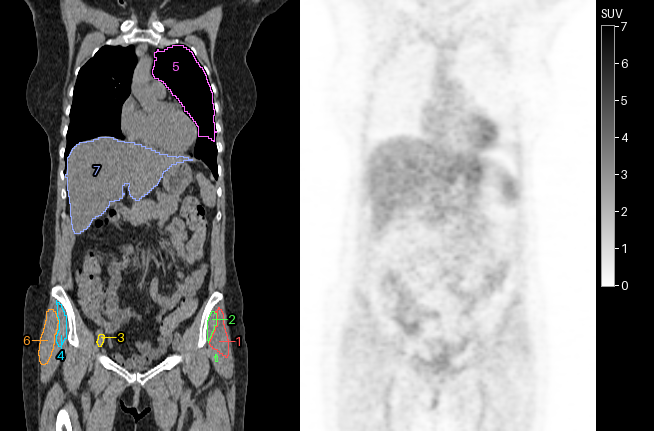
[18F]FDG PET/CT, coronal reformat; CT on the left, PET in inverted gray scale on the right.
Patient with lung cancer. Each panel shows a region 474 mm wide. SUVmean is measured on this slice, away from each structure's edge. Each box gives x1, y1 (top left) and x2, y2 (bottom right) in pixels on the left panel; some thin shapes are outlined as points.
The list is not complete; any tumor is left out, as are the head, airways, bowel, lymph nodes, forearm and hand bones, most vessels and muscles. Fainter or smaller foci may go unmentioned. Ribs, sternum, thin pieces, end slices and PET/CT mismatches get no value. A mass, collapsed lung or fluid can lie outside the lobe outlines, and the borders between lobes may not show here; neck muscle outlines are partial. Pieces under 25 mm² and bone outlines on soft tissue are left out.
The plane lies in the front part of the trunk.
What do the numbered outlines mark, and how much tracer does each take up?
1: left gluteus medius, SUVmean 1.2
2: left gluteus minimus, SUVmean 1.1
3: right external iliac or femoral vein
4: right gluteus minimus, SUVmean 1.0
5: left upper lobe, SUVmean 0.3
6: right gluteus medius, SUVmean 1.0
7: liver, SUVmean 2.2
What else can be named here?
Urinary bladder: x1=117 y1=358 x2=147 y2=370; peak SUV 2.9 in this picture
Gallbladder: x1=110 y1=202 x2=113 y2=205
Left lower lobe: x1=194 y1=137 x2=216 y2=179; SUVmean 0.5
Right lower lobe: outline 96,129 100,129 106,134 74,143 68,150 66,158 64,158 69,139 90,133
Right middle lobe: x1=67 y1=96 x2=125 y2=140; SUVmean 0.3
Right upper lobe: x1=73 y1=45 x2=136 y2=96; SUVmean 0.4
Pancreas: x1=129 y1=193 x2=179 y2=224; SUVmean 2.0
Spleen: x1=196 y1=172 x2=214 y2=205; SUVmean 2.1
Stomach: x1=162 y1=163 x2=191 y2=194; SUVmean 2.4
Myocardium: outline 160,101 176,103 194,122 197,129 196,140 186,151 181,153 170,151 156,140 151,114 155,116 159,130 170,146 183,148 189,143 193,134 193,129 186,118 174,108 161,110 158,104; SUVmean 1.3
Right atrium: x1=119 y1=96 x2=144 y2=140; SUVmean 1.6
Left ventricle: x1=152 y1=105 x2=192 y2=147; SUVmean 2.2
Right ventricle: x1=137 y1=114 x2=160 y2=145; SUVmean 1.4
Aorta: x1=131 y1=58 x2=155 y2=111; SUVmean 1.6
Left external iliac artery: x1=175 y1=332 x2=178 y2=336
Right external iliac artery: x1=96 y1=328 x2=101 y2=334
Left external iliac or femoral vein: x1=172 y1=337 x2=177 y2=349
Main pulmonary artery: x1=151 y1=81 x2=165 y2=98; SUVmean 1.3
Left iliopsoas: x1=178 y1=304 x2=206 y2=385; SUVmean 1.0
Right iliopsoas: outline 74,311 78,313 87,329 94,335 94,346 87,350 84,360 84,374 77,387 71,391 68,387 65,373 70,367 80,364 83,359 79,337 76,333; SUVmean 1.0
Left pubic bone: outline 170,356 177,356 178,361 169,368 163,368 156,372 151,378 146,379 142,385 138,381 138,373 145,373; SUVmean 1.6
Left ilium: outline 213,292 219,292 221,299 218,299 212,305 208,313 204,330 204,342 202,346 198,346 204,309; SUVmean 1.3
Right ilium: outline 56,285 59,285 66,294 72,309 73,319 75,320 75,336 78,341 77,346 69,342 68,334 70,328 67,309 51,293 51,290; SUVmean 1.3
Right pubic bone: outline 100,356 106,356 128,373 132,373 134,375 133,381 129,383 120,374 111,368 107,368 100,361; SUVmean 1.4
Left clavicle: x1=153 y1=22 x2=162 y2=33
Right clavicle: x1=121 y1=21 x2=132 y2=33
Right femur: x1=56 y1=410 x2=71 y2=430; SUVmean 0.7
Sternum: x1=125 y1=28 x2=159 y2=44
Right ribs: x1=93 y1=49 x2=97 y2=53 and x1=76 y1=69 x2=78 y2=74 and x1=70 y1=88 x2=73 y2=96 and x1=67 y1=107 x2=69 y2=115 and x1=63 y1=126 x2=67 y2=136 and x1=60 y1=148 x2=63 y2=156 and x1=60 y1=172 x2=62 y2=179 and x1=62 y1=189 x2=66 y2=198
Left ribs: x1=191 y1=49 x2=195 y2=53 and x1=203 y1=67 x2=207 y2=74 and x1=211 y1=84 x2=214 y2=93 and x1=215 y1=103 x2=216 y2=111 and x1=215 y1=124 x2=219 y2=132 and x1=217 y1=142 x2=221 y2=151 and x1=217 y1=167 x2=219 y2=175 and x1=217 y1=187 x2=219 y2=196 and x1=217 y1=212 x2=219 y2=218